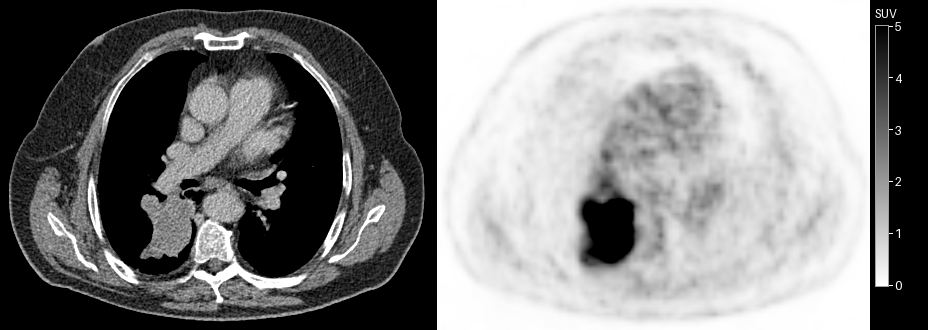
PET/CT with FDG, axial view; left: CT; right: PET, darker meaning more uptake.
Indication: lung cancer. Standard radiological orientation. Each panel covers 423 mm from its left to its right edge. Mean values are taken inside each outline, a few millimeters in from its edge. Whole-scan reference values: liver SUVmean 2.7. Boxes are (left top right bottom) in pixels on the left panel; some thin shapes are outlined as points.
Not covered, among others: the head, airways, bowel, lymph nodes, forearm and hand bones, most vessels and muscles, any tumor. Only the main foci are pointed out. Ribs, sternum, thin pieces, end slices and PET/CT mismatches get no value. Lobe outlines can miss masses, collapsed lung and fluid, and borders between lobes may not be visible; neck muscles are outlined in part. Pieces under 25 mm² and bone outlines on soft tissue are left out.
Thoracic level.
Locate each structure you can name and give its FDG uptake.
Left lower lobe, (238 207 328 275), SUVmean 0.9, well below the liver. Right lower lobe (101 190 154 273) and (192 191 200 197): SUVmean 0.6, well below the liver. The right middle lobe is at (98 114 177 192), SUVmean 0.6, well below the liver. Left upper lobe, (270 54 342 227), SUVmean 0.7, well below the liver. Right upper lobe (110 51 205 121): SUVmean 0.6, well below the liver. Aorta, (189 87 226 123) and (203 191 245 221), SUVmean 1.9, below the liver. Pulmonary artery outline 247,74 266,77 274,85 275,93 268,107 242,135 223,148 211,166 194,175 180,178 173,175 176,162 199,150 226,123 233,84 238,77 and (266 193 279 207): SUVmean 2.0, below the liver. The left deep back muscles are at (223 281 259 300), SUVmean 1.1. The right deep back muscles are at (176 281 212 301), SUVmean 1.3. Left scapula: outline 380,205 384,206 383,212 376,221 369,222 363,228 356,244 339,259 329,261 331,257 344,253 355,242 370,210. Right scapula: outline 50,213 75,238 79,253 96,269 87,266 78,258 68,236 59,235 54,231 48,220. The sternum is at (203 34 242 50). Vertebra, (195 222 231 263) and outline 230,267 234,268 234,275 217,287 222,301 216,300 218,296 208,281 195,277 196,271 215,276, SUVmean 1.8. The right ribs are at outline 146,54 151,59 133,73 123,85 112,105 106,124 103,124 104,114 116,85 and (89 181 102 238) and outline 107,253 129,268 137,283 121,277 110,264 and (177 271 192 281). Left ribs: outline 295,54 322,77 336,99 339,109 336,104 332,103 320,82 301,64 and (343 153 351 193) and outline 343,213 342,224 336,240 332,242 328,252 321,257 327,234 335,219 and outline 234,259 245,271 258,277 303,277 289,286 260,288 238,273.
An area of increased uptake lies in the chest, right of the midline, next to the spine and the right lower lobe, covering (144 192 197 263); peak above SUV 5, the top of the scale.